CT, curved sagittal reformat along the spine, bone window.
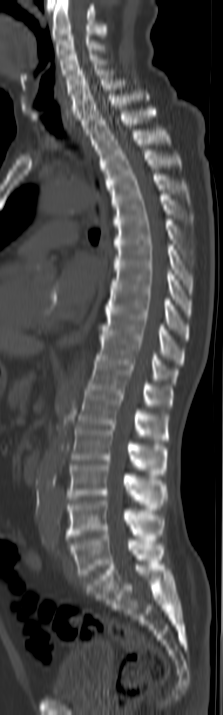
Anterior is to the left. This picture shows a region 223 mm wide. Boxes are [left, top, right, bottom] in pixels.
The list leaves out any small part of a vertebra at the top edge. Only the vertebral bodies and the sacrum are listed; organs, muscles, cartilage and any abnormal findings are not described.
The C2 vertebra is at [52, 0, 71, 39] (cut by the top edge). The C3 vertebra is at [56, 40, 73, 54]. The C4 vertebra is at [61, 55, 78, 69]. C5 at [67, 73, 85, 89]. The C6 vertebra is at [72, 85, 91, 104]. C7: [76, 104, 98, 121]. The T1 vertebra is at [89, 120, 108, 140]. T2 at [97, 139, 120, 160]. T3: [106, 159, 130, 179]. T4: [107, 178, 139, 194]. The T5 vertebra is at [113, 195, 146, 219]. T6 at [117, 220, 149, 239]. T7: [116, 240, 152, 264]. T8: [113, 265, 152, 289]. T9: [109, 290, 149, 309]. T10: [103, 310, 146, 334]. The T11 vertebra is at [96, 335, 139, 364]. T12 at [88, 365, 129, 394]. L1: [80, 395, 120, 429]. L2 at [72, 430, 112, 464]. L3 at [68, 465, 108, 499]. L4 at [67, 500, 108, 539]. L5 at [70, 540, 112, 574]. Sacrum and coccyx at [87, 565, 189, 699].